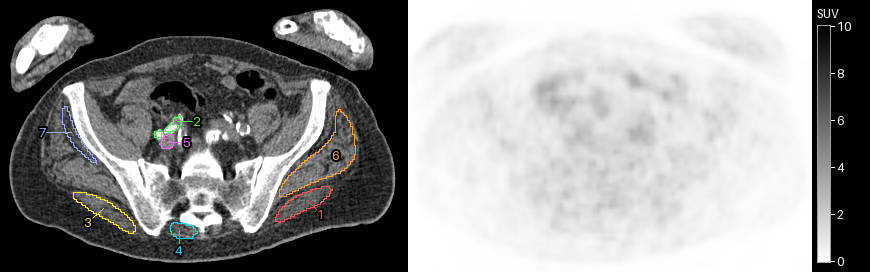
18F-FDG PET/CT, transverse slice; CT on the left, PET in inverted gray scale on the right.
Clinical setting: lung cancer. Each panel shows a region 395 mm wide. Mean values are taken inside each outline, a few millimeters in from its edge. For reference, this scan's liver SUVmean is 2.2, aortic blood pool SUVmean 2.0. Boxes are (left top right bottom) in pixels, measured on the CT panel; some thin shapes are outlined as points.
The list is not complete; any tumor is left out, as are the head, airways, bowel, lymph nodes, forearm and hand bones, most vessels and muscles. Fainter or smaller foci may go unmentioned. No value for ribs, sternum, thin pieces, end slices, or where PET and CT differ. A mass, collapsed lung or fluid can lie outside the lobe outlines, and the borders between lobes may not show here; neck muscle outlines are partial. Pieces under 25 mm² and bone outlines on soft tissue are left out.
Pelvis.
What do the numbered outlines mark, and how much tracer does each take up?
1: left gluteus maximus, SUVmean 0.6
2: right iliac artery
3: right gluteus maximus, SUVmean 0.6
4: right deep back muscles, SUVmean 1.0
5: right iliac vein
6: left gluteus medius, SUVmean 0.6
7: right gluteus minimus, SUVmean 0.7
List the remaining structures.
Left iliac artery: (236 122 249 134)
Left iliac vein: (214 120 240 142)
Left deep back muscles: (213 225 235 236)
Right gluteus medius: (47 132 123 199); SUVmean 0.6
Left gluteus minimus: (324 117 329 136)
Left iliopsoas: (248 91 314 154); SUVmean 1.0
Right iliopsoas: (87 102 150 157); SUVmean 1.0
Left ilium: outline 311,80 329,83 320,134 284,172 266,218 257,230 245,231 241,224 242,215 250,204 264,158 289,151 313,119 315,100; SUVmean 1.2
Right ilium: outline 73,83 83,85 84,107 96,137 118,157 140,162 141,181 163,217 164,224 157,234 147,233 139,224 118,179 88,148 77,131 70,100 64,93 65,86; SUVmean 1.3
Sacrum: (141 149 260 231) and (207 134 217 141); SUVmean 1.5